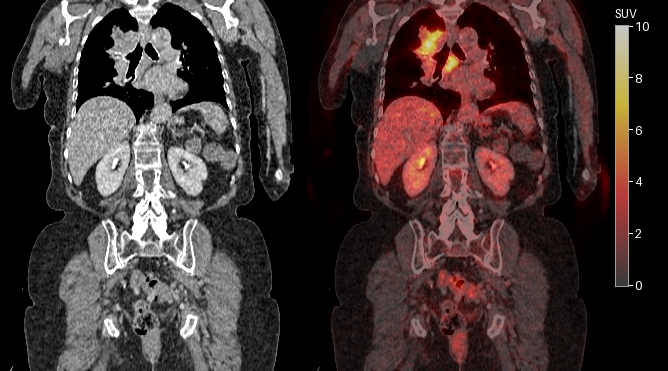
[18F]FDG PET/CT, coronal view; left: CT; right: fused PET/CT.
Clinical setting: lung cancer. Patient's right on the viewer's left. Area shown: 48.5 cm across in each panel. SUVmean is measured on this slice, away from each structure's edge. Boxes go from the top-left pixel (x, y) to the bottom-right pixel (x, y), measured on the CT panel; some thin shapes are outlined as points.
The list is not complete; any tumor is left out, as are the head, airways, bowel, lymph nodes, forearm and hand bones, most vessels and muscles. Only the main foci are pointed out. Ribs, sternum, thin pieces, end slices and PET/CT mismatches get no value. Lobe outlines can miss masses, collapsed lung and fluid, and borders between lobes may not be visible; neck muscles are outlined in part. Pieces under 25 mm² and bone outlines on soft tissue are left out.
The plane lies in the middle of the trunk.
| Structure | Location | Uptake |
|---|---|---|
| right adrenal | (126, 135) to (129, 138) | - |
| left kidney | (166, 146) to (206, 196) | mean SUV 2.8 |
| right kidney | (95, 141) to (129, 196) | mean SUV 3.9 |
| liver | (68, 97) to (134, 184) | mean SUV 3.0 |
| lower lobe of the left lung | (171, 75) to (226, 111) | mean SUV 0.8 |
| lower lobe of the right lung | (77, 64) to (153, 121) | mean SUV 0.8 |
| upper lobe of the left lung | (151, 4) to (221, 83) | mean SUV 0.7 |
| upper lobe of the right lung | outline (114, 9) (125, 9) (134, 20) (123, 18) (122, 20) (113, 21) (100, 37) (100, 53) (104, 61) (109, 65) (106, 63) (80, 63) (81, 52) (91, 30) | mean SUV 0.8 |
| spleen | (182, 103) to (228, 134) | mean SUV 2.2 |
| stomach with its contents | (173, 118) to (182, 123) | - |
| left atrium | (144, 67) to (176, 91) | mean SUV 2.1 |
| aorta | (150, 105) to (170, 121) and (152, 28) to (170, 44) | mean SUV 2.2 |
| portal or splenic vein | (191, 126) to (202, 132) | - |
| pulmonary artery | (161, 47) to (175, 61) | mean SUV 1.9 |
| right paraspinal muscles | (119, 212) to (128, 220) | - |
| left gluteus maximus | (203, 253) to (240, 370) | mean SUV 0.6 |
| right gluteus maximus | (60, 251) to (99, 370) | mean SUV 0.5 |
| left gluteus medius | (193, 225) to (212, 274) | mean SUV 0.7 |
| right gluteus medius | (89, 223) to (106, 274) | mean SUV 0.7 |
| left psoas muscle | (163, 159) to (173, 186) | - |
| right psoas muscle | (123, 163) to (132, 188) | - |
| left iliac bone | (178, 219) to (196, 273) | mean SUV 1.1 |
| left ischium | (180, 313) to (197, 338) | mean SUV 1.0 |
| right iliac bone | (102, 219) to (121, 273) | mean SUV 0.8 |
| right ischium | (104, 319) to (118, 336) | mean SUV 0.8 |
| sacrum | (118, 230) to (181, 265) | mean SUV 1.2 |
| left humerus | (276, 169) to (281, 179) | - |
| left scapula | (206, 0) to (237, 27) | mean SUV 1.1 |
| right scapula | outline (64, 0) (67, 2) (66, 10) (69, 15) (73, 13) (78, 15) (87, 9) (92, 10) (86, 16) (74, 18) (69, 22) (67, 26) (69, 42) (60, 44) (61, 37) (66, 35) (66, 21) (62, 14) (62, 2) | - |
| vertebrae (parts of 8 levels) | (121, 0) to (137, 5) and (134, 0) to (159, 10) and (136, 13) to (151, 23) and (134, 127) to (158, 143) and (134, 148) to (160, 166) and (154, 169) to (159, 181) and (136, 171) to (141, 183) and (133, 184) to (141, 196) and outline (156, 184) (160, 185) (164, 191) (173, 193) (173, 196) (168, 198) (158, 197) (158, 213) (149, 199) (146, 209) (140, 213) (140, 206) (138, 205) (140, 200) (145, 198) (146, 191) (147, 193) (153, 193) (155, 197) and (134, 204) to (165, 228) and (132, 215) to (146, 233) and (152, 217) to (165, 233) | mean SUV 1.3 |
| right ribs | (130, 9) to (133, 16) and (91, 17) to (101, 25) and (81, 36) to (86, 44) and (77, 52) to (79, 59) and (74, 67) to (78, 74) and (73, 79) to (76, 87) and (72, 92) to (76, 102) and (71, 107) to (75, 117) and (66, 127) to (69, 136) and (63, 148) to (66, 156) and (68, 174) to (70, 181) | - |
| left ribs | (153, 9) to (156, 14) and (191, 13) to (200, 20) and (207, 28) to (212, 35) and (215, 41) to (218, 50) and (218, 56) to (222, 63) and (222, 69) to (226, 78) and (223, 84) to (228, 93) and (226, 99) to (231, 110) and (232, 118) to (235, 128) and (236, 144) to (238, 153) and (230, 176) to (233, 183) | - |
On PET there is increased uptake at (191, 161) to (195, 164), in or next to the left kidney (SUV up to 4.3 here). Increased uptake in or close to the right kidney lies at (101, 146) to (124, 188); SUV up to 6.6 here.
Increased uptake in the chest, right of the midline covers (108, 26) to (138, 76) (SUV up to 9.2 here). There is a focus of increased uptake in the chest, near the midline (SUV up to 8.8 here), at (135, 54) to (151, 72).
There is also increased uptake at (143, 279) to (150, 284) (SUV up to 4.4 here), outside the named organs.